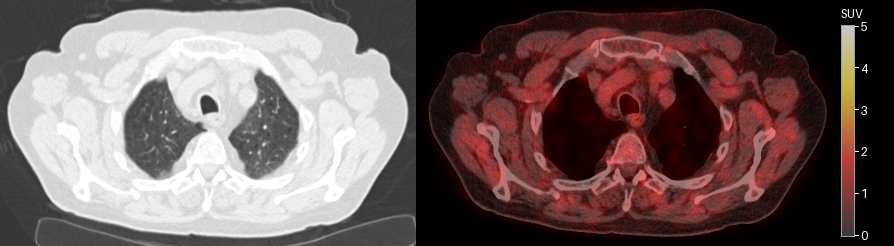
18F-FDG PET/CT, axial view (lung window); CT on the left, PET fused with CT on the right.
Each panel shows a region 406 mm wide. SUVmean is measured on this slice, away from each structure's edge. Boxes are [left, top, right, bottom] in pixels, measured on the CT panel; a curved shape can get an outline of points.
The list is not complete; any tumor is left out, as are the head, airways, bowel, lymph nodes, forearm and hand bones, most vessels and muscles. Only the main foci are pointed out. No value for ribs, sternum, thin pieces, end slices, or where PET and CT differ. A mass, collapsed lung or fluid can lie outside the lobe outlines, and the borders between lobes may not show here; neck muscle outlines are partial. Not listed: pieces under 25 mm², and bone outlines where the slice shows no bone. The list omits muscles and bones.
Thoracic level.
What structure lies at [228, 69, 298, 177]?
Left upper lobe, SUVmean 0.4.
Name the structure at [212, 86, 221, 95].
Left thyroid lobe.
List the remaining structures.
Right upper lobe: [124, 78, 203, 177]; SUVmean 0.4